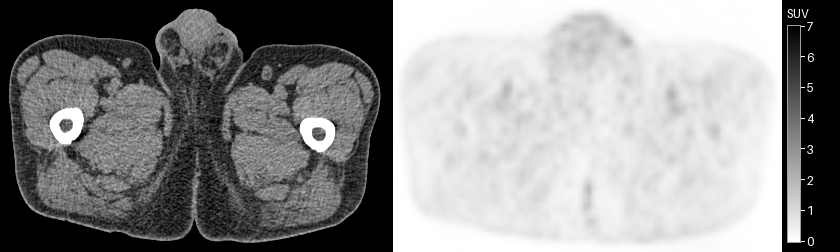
FDG PET/CT, transverse slice; left: CT; right: PET, darker meaning more uptake.
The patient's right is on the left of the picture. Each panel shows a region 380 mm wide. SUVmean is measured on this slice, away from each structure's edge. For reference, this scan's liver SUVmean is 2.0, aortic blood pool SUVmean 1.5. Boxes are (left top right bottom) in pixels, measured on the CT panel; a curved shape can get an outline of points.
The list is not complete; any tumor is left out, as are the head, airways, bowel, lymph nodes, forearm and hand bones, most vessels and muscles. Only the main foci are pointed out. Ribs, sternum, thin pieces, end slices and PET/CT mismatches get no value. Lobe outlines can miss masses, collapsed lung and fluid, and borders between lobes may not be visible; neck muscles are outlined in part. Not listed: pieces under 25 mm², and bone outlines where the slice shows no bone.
Level of the upper thighs, below the pelvic bones.
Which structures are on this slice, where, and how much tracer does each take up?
Anatomy and uptake:
Left gluteus maximus: (266 165 337 222); SUVmean 0.6
Right gluteus maximus: (41 160 125 215); SUVmean 0.7
Left femur: (300 117 334 151); SUVmean 0.9
Right femur: (50 107 83 144); SUVmean 0.8